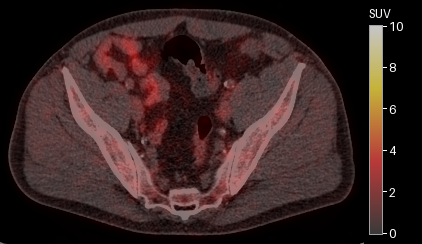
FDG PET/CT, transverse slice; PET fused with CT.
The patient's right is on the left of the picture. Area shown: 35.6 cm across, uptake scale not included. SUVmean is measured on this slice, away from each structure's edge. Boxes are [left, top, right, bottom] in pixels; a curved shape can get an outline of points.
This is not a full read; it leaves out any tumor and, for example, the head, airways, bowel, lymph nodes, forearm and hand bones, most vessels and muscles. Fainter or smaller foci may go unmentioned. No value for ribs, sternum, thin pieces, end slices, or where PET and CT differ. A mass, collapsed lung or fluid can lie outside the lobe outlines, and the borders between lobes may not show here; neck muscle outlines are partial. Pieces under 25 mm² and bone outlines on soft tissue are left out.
Pelvic level.
Outlined structures:
- Left iliac artery: [224, 80, 234, 88]
- Right iliac artery: [124, 80, 134, 88]
- Left iliac vein: [218, 100, 231, 120]
- Right iliac vein: [130, 97, 142, 120]
- Left gluteus maximus: outline 327,160 333,160 339,170 336,182 328,188 274,203 248,216 237,219 227,216 227,210 233,204 261,184 299,174; SUVmean 0.5
- Right gluteus maximus: outline 29,161 53,172 88,178 128,195 142,216 135,219 83,200 47,193 27,177 26,163; SUVmean 0.5
- Left gluteus medius: [261, 83, 333, 173]; SUVmean 0.7
- Right gluteus medius: [27, 86, 109, 177]; SUVmean 0.7
- Left gluteus minimus: outline 304,73 317,80 313,96 296,128 275,139 275,133 292,114 297,102 298,83; SUVmean 0.7
- Right gluteus minimus: outline 53,77 59,77 69,112 94,141 94,149 76,140 56,116 50,99 50,80; SUVmean 0.7
- Left iliopsoas: [227, 58, 296, 123]; SUVmean 0.6
- Right iliopsoas: [70, 66, 129, 126]; SUVmean 0.7
- Left ilium: outline 300,63 305,66 300,72 288,119 269,138 242,186 236,193 230,193 235,144 247,127 277,102; SUVmean 1.4
- Right ilium: outline 64,67 83,99 119,133 128,147 136,169 134,193 130,193 113,173 100,146 73,117; SUVmean 1.4
- Sacrum: outline 130,146 148,170 151,185 166,197 170,190 192,187 201,195 208,194 217,182 218,169 234,146 228,193 223,195 219,205 207,206 186,219 170,213 163,206 147,208 144,197 138,196 138,172; SUVmean 1.3